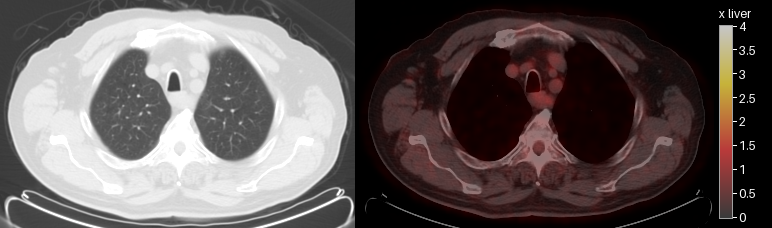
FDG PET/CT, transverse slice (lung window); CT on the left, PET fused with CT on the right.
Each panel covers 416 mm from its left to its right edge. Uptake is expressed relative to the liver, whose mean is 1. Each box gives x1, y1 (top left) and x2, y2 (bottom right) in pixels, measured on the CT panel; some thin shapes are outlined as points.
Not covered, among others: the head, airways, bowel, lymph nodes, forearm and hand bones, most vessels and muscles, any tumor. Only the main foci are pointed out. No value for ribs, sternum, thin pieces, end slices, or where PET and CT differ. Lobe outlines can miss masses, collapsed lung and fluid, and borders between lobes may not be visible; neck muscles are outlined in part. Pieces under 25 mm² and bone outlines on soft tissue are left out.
Thoracic level.
Left upper lobe x1=193 y1=45 x2=274 y2=161: mean uptake 0.2 times the liver's. Right upper lobe x1=90 y1=48 x2=170 y2=160: mean uptake 0.2 times the liver's. The left deep back muscles are at x1=183 y1=163 x2=211 y2=185, mean uptake 0.4 times the liver's. The right deep back muscles are at x1=148 y1=163 x2=175 y2=186, mean uptake 0.3 times the liver's. Left scapula at outline 302,136 310,138 311,144 298,145 293,156 285,164 271,169 259,179 255,189 238,189 241,185 257,179 270,168 284,162 292,153 297,139. Right scapula: outline 53,135 63,135 66,138 73,158 80,165 90,168 102,180 118,184 122,190 105,191 90,170 72,161 64,144 51,143 50,137. Sternum at x1=150 y1=23 x2=203 y2=43. The vertebrae (parts of two levels) are at x1=165 y1=113 x2=193 y2=138 and outline 177,138 190,138 191,145 206,159 207,164 191,160 182,167 179,175 178,169 168,161 151,165 152,160 167,146 169,139, mean uptake 0.5 times the liver's. The right ribs are at x1=92 y1=59 x2=109 y2=84 and x1=81 y1=113 x2=91 y2=136 and outline 162,136 165,143 161,150 148,163 135,167 124,169 110,166 98,153 100,150 123,162 137,161 150,154. Left ribs: x1=230 y1=39 x2=262 y2=74 and x1=275 y1=101 x2=283 y2=124 and x1=193 y1=135 x2=217 y2=162 and x1=253 y1=138 x2=274 y2=165.